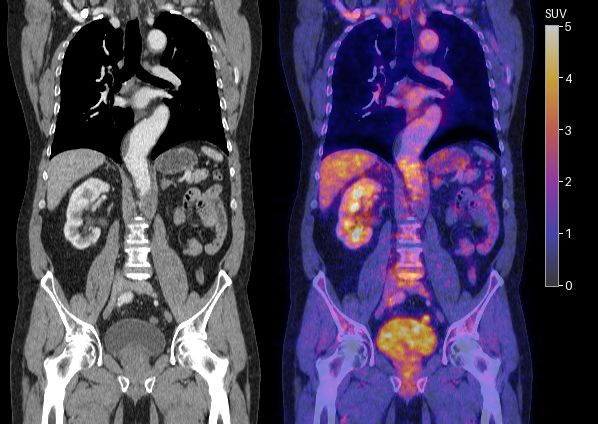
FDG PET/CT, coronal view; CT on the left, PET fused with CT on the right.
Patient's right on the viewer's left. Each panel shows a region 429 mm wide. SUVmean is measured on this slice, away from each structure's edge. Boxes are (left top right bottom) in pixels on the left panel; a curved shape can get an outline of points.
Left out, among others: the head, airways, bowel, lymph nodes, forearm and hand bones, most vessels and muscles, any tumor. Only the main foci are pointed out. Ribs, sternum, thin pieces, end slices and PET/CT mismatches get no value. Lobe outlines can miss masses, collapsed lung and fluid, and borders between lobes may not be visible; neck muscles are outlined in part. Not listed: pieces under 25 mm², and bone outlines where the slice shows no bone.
The plane lies in the middle of the trunk.
[{"structure": "left adrenal gland", "location": "(161 176 173 188)"}, {"structure": "right adrenal gland", "location": "(105 163 113 168)"}, {"structure": "urinary bladder", "location": "(104 321 164 355)", "uptake": "peak over SUV 5, where the scale ends"}, {"structure": "right kidney", "location": "(64 178 109 249)", "uptake": "SUVmean about 3.3"}, {"structure": "liver", "location": "(47 150 104 209)", "uptake": "SUVmean about 3.0"}, {"structure": "left lower lobe", "location": "(152 88 227 158)", "uptake": "SUVmean about 0.5"}, {"structure": "right lower lobe", "location": "(49 84 132 162)", "uptake": "SUVmean about 0.6"}, {"structure": "right middle lobe", "location": "(60 81 98 100)", "uptake": "SUVmean about 0.5"}, {"structure": "left upper lobe", "location": "(153 13 216 89)", "uptake": "SUVmean about 0.6"}, {"structure": "right upper lobe", "location": "(60 19 121 83)", "uptake": "SUVmean about 0.7"}, {"structure": "pancreas", "location": "(186 171 208 183)", "uptake": "SUVmean about 1.6"}, {"structure": "spleen", "location": "(200 146 222 162)"}, {"structure": "stomach", "location": "(156 148 196 173)", "uptake": "SUVmean about 2.1"}, {"structure": "left atrium", "location": "(131 92 147 106)"}, {"structure": "aorta", "location": "(124 105 169 211) and (148 30 165 50)", "uptake": "SUVmean about 2.3"}, {"structure": "right iliac artery", "location": "(120 295 128 301)"}, {"structure": "left iliac vein", "location": "(131 281 151 294) and (164 310 171 322)", "uptake": "SUVmean about 2.1"}, {"structure": "right iliac vein", "location": "outline 112,285 117,294 114,298 112,309 109,314 103,318 103,310 110,299"}, {"structure": "portal and splenic vein", "location": "(184 171 191 179)"}, {"structure": "pulmonary artery", "location": "(154 68 180 85)", "uptake": "SUVmean about 2.0"}, {"structure": "left gluteus medius", "location": "(220 287 240 348)", "uptake": "SUVmean about 1.1"}, {"structure": "right gluteus medius", "location": "(24 289 48 361)", "uptake": "SUVmean about 1.1"}, {"structure": "left gluteus minimus", "location": "(208 302 224 352)", "uptake": "SUVmean about 1.2"}, {"structure": "right gluteus minimus", "location": "(45 298 62 350)", "uptake": "SUVmean about 1.3"}, {"structure": "left iliopsoas", "location": "outline 157,220 161,221 165,241 168,247 177,255 181,265 186,285 186,295 189,296 192,293 203,295 212,281 215,280 214,292 210,299 185,320 176,320 164,297 158,279 153,254 153,231", "uptake": "SUVmean about 1.0"}, {"structure": "right iliopsoas", "location": "outline 114,223 116,225 116,256 114,257 113,273 107,295 94,320 89,324 62,303 57,294 57,289 58,287 68,300 72,296 85,294 91,266 103,249 107,233", "uptake": "SUVmean about 1.0"}, {"structure": "left ilium and acetabulum", "location": "outline 219,270 224,270 230,282 216,298 208,313 204,326 205,339 187,340 180,348 175,349 173,355 174,363 171,363 169,361 171,345 176,328 211,299 215,292", "uptake": "SUVmean about 1.6"}, {"structure": "left inferior pubic (ischiopubic) ramus", "location": "(145 375 154 393)", "uptake": "SUVmean about 2.0"}, {"structure": "right ilium and acetabulum", "location": "outline 47,270 50,270 53,276 53,288 61,303 76,317 91,325 95,330 100,343 100,354 102,355 102,363 100,365 98,365 98,356 88,346 79,342 70,344 66,340 66,326 53,298 42,286 42,278", "uptake": "SUVmean about 1.6"}, {"structure": "right inferior pubic (ischiopubic) ramus", "location": "(118 375 128 391)"}, {"structure": "left femur", "location": "(178 338 229 423)", "uptake": "SUVmean about 1.0"}, {"structure": "right femur", "location": "(42 340 94 423)", "uptake": "SUVmean about 1.1"}, {"structure": "left scapula", "location": "(235 69 237 82)"}, {"structure": "vertebrae (parts of four levels)", "location": "(134 216 141 219) and (126 223 147 243) and (125 248 149 265) and (126 274 149 279)"}, {"structure": "right ribs", "location": "(93 15 102 20) and (72 26 80 31) and (63 41 67 46) and (58 54 63 59) and (56 68 60 76) and (54 86 59 95) and (54 103 58 113) and (49 124 55 134) and (47 146 50 155) and (43 173 46 179)"}, {"structure": "left ribs", "location": "(170 11 179 14) and (192 19 199 23) and (206 32 210 38) and (211 45 215 52) and (213 60 218 68) and (216 79 222 87) and (220 98 225 108) and (222 118 227 130) and (226 141 230 151) and (230 167 233 175) and (230 199 235 207)"}]
On PET there is increased uptake at (110 334 119 337), (129 328 136 337) and (140 321 150 333), in or next to the urinary bladder (highest among them: peak over SUV 5, where the scale ends). Increased uptake in or close to the right kidney lies at (79 203 85 211), (80 229 89 241) and (81 188 91 198); highest among them: peak over SUV 5, where the scale ends.
There is increased uptake at (152 315 155 318) (peak over SUV 5, where the scale ends).